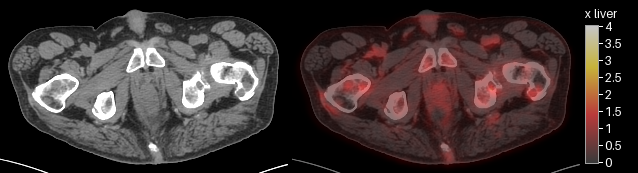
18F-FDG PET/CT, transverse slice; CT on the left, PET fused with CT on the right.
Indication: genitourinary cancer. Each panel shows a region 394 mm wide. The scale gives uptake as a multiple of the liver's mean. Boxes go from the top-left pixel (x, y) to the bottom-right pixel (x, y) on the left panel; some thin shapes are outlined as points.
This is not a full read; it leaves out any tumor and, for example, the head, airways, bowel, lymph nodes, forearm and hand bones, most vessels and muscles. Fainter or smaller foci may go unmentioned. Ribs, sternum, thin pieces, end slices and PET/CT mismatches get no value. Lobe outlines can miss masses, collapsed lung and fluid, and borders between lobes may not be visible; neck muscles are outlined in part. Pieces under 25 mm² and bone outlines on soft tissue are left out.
Pelvic level.
[{"structure": "left femoral artery", "location": "(200, 35) to (206, 41)"}, {"structure": "left femoral vein", "location": "(190, 37) to (197, 43)"}, {"structure": "left gluteus maximus", "location": "(171, 103) to (253, 152)", "uptake": "about 0.3 x liver"}, {"structure": "right gluteus maximus", "location": "(45, 116) to (138, 155)", "uptake": "about 0.2 x liver"}, {"structure": "left iliopsoas muscle", "location": "(209, 41) to (230, 57)", "uptake": "about 0.3 x liver"}, {"structure": "right iliopsoas muscle", "location": "(62, 60) to (77, 72)", "uptake": "about 0.3 x liver"}, {"structure": "left ischium", "location": "(182, 73) to (209, 107)", "uptake": "about 0.9 x liver"}, {"structure": "left pubis", "location": "(146, 47) to (165, 67)", "uptake": "about 0.8 x liver"}, {"structure": "right ischium", "location": "(92, 91) to (115, 119)", "uptake": "about 0.6 x liver"}, {"structure": "right pubis", "location": "(127, 48) to (144, 72)", "uptake": "about 0.8 x liver"}, {"structure": "coccyx or lowest sacrum", "location": "(149, 143) to (158, 151)"}, {"structure": "left femur", "location": "(209, 62) to (258, 100) and (201, 70) to (209, 86)", "uptake": "about 0.5 x liver"}, {"structure": "right femur", "location": "(33, 73) to (78, 112)", "uptake": "about 0.6 x liver"}]